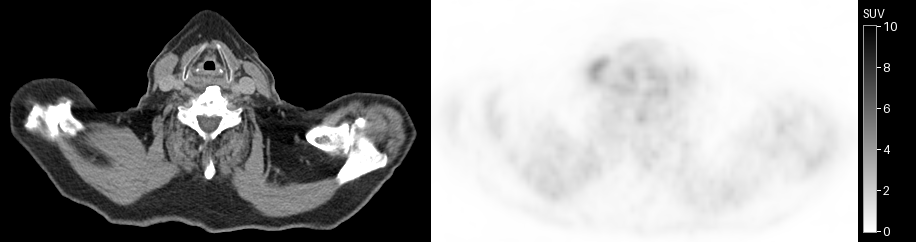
PET/CT with FDG, axial view; CT on the left, PET in inverted gray scale on the right.
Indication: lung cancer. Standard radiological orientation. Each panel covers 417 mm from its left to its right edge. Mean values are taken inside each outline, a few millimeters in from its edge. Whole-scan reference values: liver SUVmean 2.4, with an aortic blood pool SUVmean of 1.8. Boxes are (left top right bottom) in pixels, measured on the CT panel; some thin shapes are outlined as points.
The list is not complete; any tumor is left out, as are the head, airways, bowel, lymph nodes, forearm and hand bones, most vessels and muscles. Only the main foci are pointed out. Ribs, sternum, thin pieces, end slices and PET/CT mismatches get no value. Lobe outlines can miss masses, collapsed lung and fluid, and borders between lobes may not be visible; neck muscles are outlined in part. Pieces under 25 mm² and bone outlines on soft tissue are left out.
Level of the middle cervical spine.
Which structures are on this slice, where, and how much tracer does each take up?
[{"structure": "left deep back muscles (part)", "location": "(217 133 244 168)", "uptake": "SUVmean about 1.0"}, {"structure": "right deep back muscles (part)", "location": "(166 132 196 165)", "uptake": "SUVmean about 1.0"}, {"structure": "left clavicle", "location": "(306 124 348 152)", "uptake": "SUVmean about 0.9"}, {"structure": "right clavicle", "location": "(59 103 82 133)"}, {"structure": "left scapula", "location": "(337 118 384 184)", "uptake": "SUVmean about 1.0"}, {"structure": "right scapula", "location": "(26 103 63 140)"}, {"structure": "cervical vertebrae (parts of three levels)", "location": "(200 86 219 102) and (179 96 241 138) and (205 163 215 177)", "uptake": "SUVmean about 1.5"}]
Focal uptake in the middle of the neck, far right of the midline, at (162 63 170 72): peak SUV 3.9 in this picture.